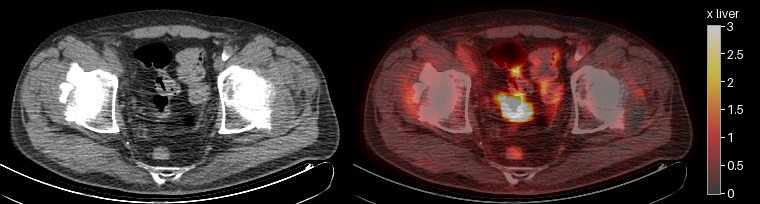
18F-FDG PET/CT, transverse slice; CT on the left, PET fused with CT on the right.
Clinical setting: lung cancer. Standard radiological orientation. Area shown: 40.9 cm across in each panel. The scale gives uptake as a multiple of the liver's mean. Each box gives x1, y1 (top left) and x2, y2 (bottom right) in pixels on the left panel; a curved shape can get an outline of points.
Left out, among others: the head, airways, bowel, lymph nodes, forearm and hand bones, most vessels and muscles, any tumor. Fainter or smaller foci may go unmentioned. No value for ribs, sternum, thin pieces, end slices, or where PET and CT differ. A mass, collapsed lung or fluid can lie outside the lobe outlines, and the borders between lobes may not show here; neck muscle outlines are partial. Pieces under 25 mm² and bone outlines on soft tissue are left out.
Pelvis.
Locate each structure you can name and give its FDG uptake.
[{"structure": "left external iliac or femoral artery", "location": "x1=222 y1=47 x2=232 y2=60"}, {"structure": "right external iliac or femoral artery", "location": "x1=103 y1=49 x2=116 y2=61"}, {"structure": "left external iliac or femoral vein", "location": "x1=213 y1=57 x2=224 y2=70"}, {"structure": "right external iliac or femoral vein", "location": "x1=111 y1=58 x2=122 y2=73"}, {"structure": "left gluteus maximus", "location": "outline 308,119 313,119 316,126 315,137 309,143 213,180 186,180 188,174 226,151 284,137", "uptake": "mean uptake 0.3 times the liver's"}, {"structure": "right gluteus maximus", "location": "x1=30 y1=128 x2=142 y2=182", "uptake": "mean uptake 0.4 times the liver's"}, {"structure": "left gluteus medius", "location": "x1=295 y1=67 x2=313 y2=122", "uptake": "mean uptake 0.3 times the liver's"}, {"structure": "right gluteus medius", "location": "x1=21 y1=67 x2=48 y2=129", "uptake": "mean uptake 0.4 times the liver's"}, {"structure": "left gluteus minimus", "location": "x1=282 y1=64 x2=297 y2=121", "uptake": "mean uptake 0.4 times the liver's"}, {"structure": "right gluteus minimus", "location": "x1=42 y1=67 x2=67 y2=122", "uptake": "mean uptake 0.7 times the liver's"}, {"structure": "left iliopsoas", "location": "x1=230 y1=41 x2=268 y2=67", "uptake": "mean uptake 0.3 times the liver's"}, {"structure": "right iliopsoas", "location": "x1=65 y1=41 x2=108 y2=69", "uptake": "mean uptake 0.5 times the liver's"}, {"structure": "left ilium and acetabulum", "location": "x1=218 y1=66 x2=270 y2=133", "uptake": "mean uptake 0.3 times the liver's"}, {"structure": "right ilium and acetabulum", "location": "x1=62 y1=63 x2=117 y2=132", "uptake": "mean uptake 0.4 times the liver's"}, {"structure": "sacrum", "location": "outline 139,163 155,168 190,168 177,178 174,175 159,174 158,177 162,180 159,183"}, {"structure": "left femur", "location": "x1=237 y1=77 x2=275 y2=113", "uptake": "mean uptake 0.1 times the liver's"}, {"structure": "right femur", "location": "x1=61 y1=89 x2=90 y2=110"}]
There is increased uptake at x1=143 y1=93 x2=179 y2=121 and x1=160 y1=67 x2=166 y2=73 (highest among them: peak above 3 times the liver's mean, the top of the scale).